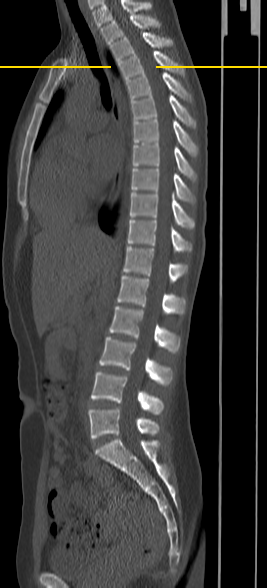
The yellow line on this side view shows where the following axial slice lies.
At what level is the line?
The line runs through the body of T4.
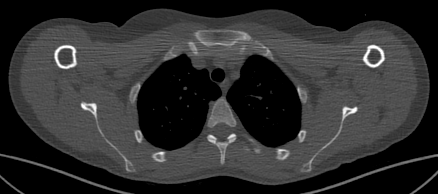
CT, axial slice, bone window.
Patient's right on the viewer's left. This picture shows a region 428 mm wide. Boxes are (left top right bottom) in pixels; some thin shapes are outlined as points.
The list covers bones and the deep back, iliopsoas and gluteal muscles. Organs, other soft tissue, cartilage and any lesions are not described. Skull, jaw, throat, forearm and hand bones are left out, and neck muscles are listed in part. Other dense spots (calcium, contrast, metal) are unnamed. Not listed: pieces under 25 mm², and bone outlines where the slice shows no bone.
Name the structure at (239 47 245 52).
Left clavicle.
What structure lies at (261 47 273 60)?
Left 1st rib.
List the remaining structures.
Sternum: (194 30 244 48)
Left scapula: outline 344,106 355,106 357,109 344,119 338,135 315,156 311,168 303,170 303,165 338,131
T4 vertebra: (208 99 236 127) and (208 137 236 163)
Left humerus: (362 44 385 67)
Left 5th rib: (248 139 261 152)
Right 1st rib: (163 47 176 60)
Left 4th rib: (275 148 288 160)
Left deep back muscles: (228 144 253 163)
Left 2nd rib: (297 88 307 103)
Right 4th rib: (152 151 165 161)
Left 3rd rib: (298 130 305 141)
Right 3rd rib: (135 130 142 143)
Right 2nd rib: (129 84 139 103)
Part of T5: (228 133 234 138)
Right clavicle: (188 42 198 53)
Right scapula: outline 83,101 96,104 97,121 103,135 131,162 132,170 126,169 123,158 101,135 93,115 81,107
Right humerus: (54 44 77 69)
Right deep back muscles: (192 144 219 163)